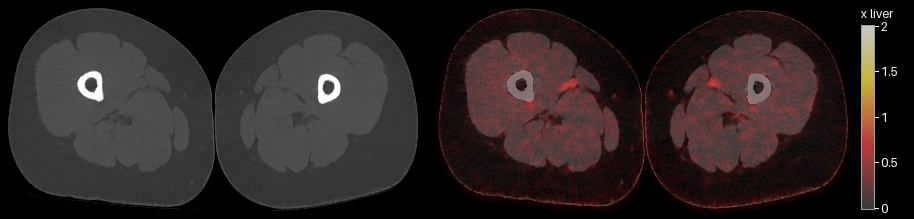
PET/CT with FDG, axial view (bone window); left: CT; right: fused PET/CT.
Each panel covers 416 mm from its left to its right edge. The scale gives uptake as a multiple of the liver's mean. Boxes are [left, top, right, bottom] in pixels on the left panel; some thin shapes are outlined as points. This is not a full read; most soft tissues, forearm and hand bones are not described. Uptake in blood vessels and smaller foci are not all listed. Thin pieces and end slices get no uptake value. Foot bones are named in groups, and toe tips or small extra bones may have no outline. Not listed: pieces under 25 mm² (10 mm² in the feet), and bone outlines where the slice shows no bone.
Thigh level.
Left femur, [317, 72, 342, 103], about 0.1 x liver. The right femur is at [75, 68, 104, 100], about 0.1 x liver.